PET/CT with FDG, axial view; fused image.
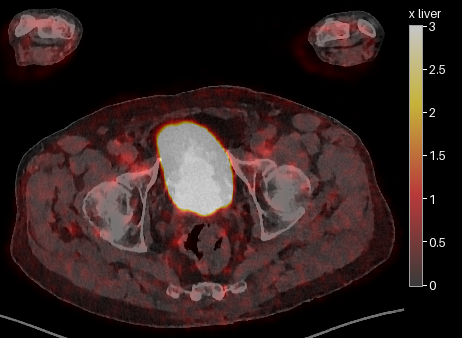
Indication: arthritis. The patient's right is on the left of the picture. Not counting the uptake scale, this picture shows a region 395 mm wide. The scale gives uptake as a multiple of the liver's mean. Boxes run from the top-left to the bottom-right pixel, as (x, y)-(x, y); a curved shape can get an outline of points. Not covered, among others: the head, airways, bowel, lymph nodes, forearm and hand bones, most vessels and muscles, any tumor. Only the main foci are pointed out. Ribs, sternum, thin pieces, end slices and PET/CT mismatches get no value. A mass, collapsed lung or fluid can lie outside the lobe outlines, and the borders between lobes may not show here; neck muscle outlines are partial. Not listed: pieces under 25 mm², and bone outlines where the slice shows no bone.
Pelvic level.
Outlined structures:
Urinary bladder: (179, 148)-(213, 182); peak above 3 times the liver's mean, the top of the scale
Left femoral artery: (264, 124)-(277, 137)
Right femoral artery: (107, 141)-(120, 153)
Left femoral vein: (250, 132)-(264, 151)
Right femoral vein: (121, 143)-(137, 160)
Left gluteus maximus: outline (362, 224) (366, 224) (369, 234) (363, 248) (354, 257) (263, 302) (248, 300) (254, 281) (288, 255) (332, 240); mean uptake 0.2 times the liver's
Right gluteus maximus: (41, 252)-(167, 308); mean uptake 0.2 times the liver's
Left gluteus medius: (311, 160)-(363, 236); mean uptake 0.3 times the liver's
Right gluteus medius: (27, 180)-(76, 251); mean uptake 0.3 times the liver's
Left gluteus minimus: outline (327, 154) (334, 160) (334, 191) (315, 219) (302, 226) (305, 214) (321, 188) (321, 161); mean uptake 0.2 times the liver's
Right gluteus minimus: outline (64, 195) (67, 195) (72, 213) (106, 245) (94, 242) (80, 229) (68, 225) (59, 217) (57, 201); mean uptake 0.3 times the liver's
Left iliopsoas: (268, 134)-(306, 160); mean uptake 0.2 times the liver's
Right iliopsoas: (82, 150)-(110, 173); mean uptake 0.2 times the liver's
Left ilium, acetabulum and superior pubic ramus: outline (224, 149) (241, 160) (267, 158) (274, 161) (275, 168) (267, 178) (267, 193) (278, 203) (303, 206) (304, 213) (294, 225) (270, 239) (261, 239) (256, 204); mean uptake 0.2 times the liver's
Right ilium, acetabulum and superior pubic ramus: (101, 158)-(160, 253); mean uptake 0.2 times the liver's
Sacrum: (167, 280)-(246, 300); mean uptake 0.3 times the liver's
Left femur: (265, 163)-(311, 211); mean uptake 0.2 times the liver's
Right femur: (82, 180)-(131, 231); mean uptake 0.2 times the liver's
Increased uptake in or close to the urinary bladder lies at (157, 122)-(232, 215); peak above 3 times the liver's mean, the top of the scale. The bladder's area of uptake on PET is larger than its outline on the CT.